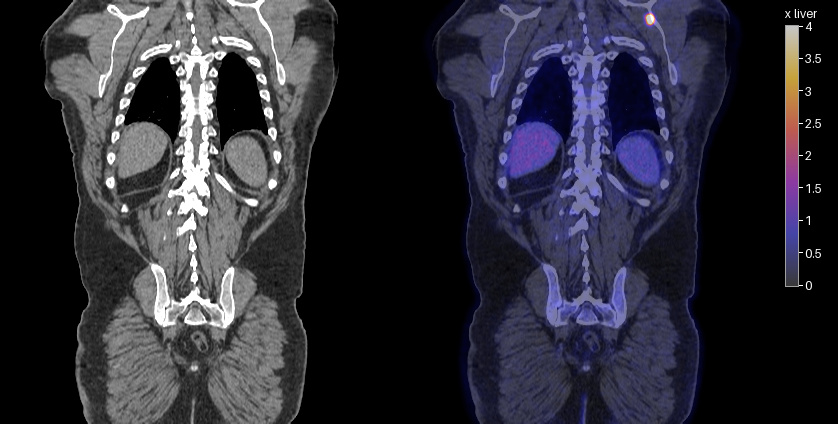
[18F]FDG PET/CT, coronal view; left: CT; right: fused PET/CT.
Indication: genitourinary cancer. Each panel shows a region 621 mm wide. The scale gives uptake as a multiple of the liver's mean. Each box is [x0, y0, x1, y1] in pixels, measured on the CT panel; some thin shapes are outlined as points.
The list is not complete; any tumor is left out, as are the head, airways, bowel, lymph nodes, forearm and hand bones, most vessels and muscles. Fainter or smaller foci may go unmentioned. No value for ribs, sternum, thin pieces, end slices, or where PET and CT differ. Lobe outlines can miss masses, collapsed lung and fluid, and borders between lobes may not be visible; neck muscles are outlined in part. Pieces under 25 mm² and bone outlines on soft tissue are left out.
The plane lies in the back part of the trunk.
Liver, [116, 122, 167, 177], here 1.0 times the whole liver's mean. Left lower lobe [215, 53, 266, 145]: mean uptake 0.3 times the liver's. Right lower lobe, [125, 58, 179, 140], mean uptake 0.3 times the liver's. Spleen [226, 137, 266, 187]: mean uptake 0.8 times the liver's. The left deep back muscles are at [197, 188, 240, 295] and [196, 0, 216, 52], mean uptake 0.2 times the liver's. The right deep back muscles are at [144, 216, 190, 294] and [168, 9, 191, 52], mean uptake 0.3 times the liver's. Left gluteus maximus [210, 295, 282, 423]: mean uptake 0.2 times the liver's. Right gluteus maximus, [104, 298, 175, 423], mean uptake 0.2 times the liver's. Left gluteus medius [233, 268, 255, 305]: mean uptake 0.2 times the liver's. Right gluteus medius [134, 268, 155, 309]: mean uptake 0.2 times the liver's. The left ilium is at [220, 268, 233, 324], mean uptake 0.7 times the liver's. Right ilium [150, 265, 168, 324]: mean uptake 0.6 times the liver's. The sacrum and coccyx are at outline 195,289 199,291 197,293 198,296 209,298 211,304 217,304 219,309 223,311 225,327 211,324 213,318 211,313 197,299 192,299 190,303 186,304 184,310 176,315 173,324 163,325 163,321 166,318 166,310 172,307 172,300 181,302 182,298 and [185, 310, 206, 324] and [191, 366, 196, 370], mean uptake 0.6 times the liver's. Left scapula outline 227,0 233,0 234,2 240,2 241,4 253,4 257,0 265,0 262,2 259,8 259,12 261,18 265,21 272,34 272,46 276,54 278,63 281,64 284,69 283,83 279,82 275,54 273,52 270,34 267,31 267,28 261,22 256,9 254,7 249,7 248,5 232,5: mean uptake 0.4 times the liver's. Right scapula outline 109,6 114,6 124,15 136,15 139,11 149,8 140,18 129,20 120,35 115,39 112,67 105,81 102,95 99,95 100,77 107,73 110,68 113,41 122,25 121,19 109,12: mean uptake 0.3 times the liver's. Vertebrae (parts of 17 levels), [186, 13, 192, 20] and [191, 24, 194, 33] and [192, 38, 196, 44] and [212, 38, 216, 44] and [176, 41, 180, 48] and [191, 45, 201, 53] and [179, 53, 213, 68] and [186, 66, 192, 80] and [201, 66, 206, 80] and [184, 84, 193, 98] and [200, 84, 205, 97] and [185, 99, 207, 113] and [185, 114, 193, 127] and [201, 114, 206, 125] and [202, 128, 207, 140] and [186, 129, 191, 140] and [183, 141, 192, 164] and [198, 143, 209, 166] and [182, 165, 209, 194] and outline 185,180 186,194 194,193 196,195 196,200 200,201 202,206 202,215 192,205 185,213 185,197 182,194 168,196 169,191 181,188 and [203, 184, 209, 196] and [178, 203, 183, 215] and [204, 208, 207, 215] and [168, 210, 172, 215] and [182, 214, 196, 232] and [176, 227, 181, 235] and [188, 236, 196, 250] and [191, 255, 196, 269] and [191, 272, 196, 282], mean uptake 0.5 times the liver's. Right ribs: [140, 45, 171, 59] and [170, 56, 178, 63] and [177, 66, 184, 74] and [133, 68, 144, 78] and [180, 81, 184, 89] and [125, 83, 134, 93] and [182, 98, 184, 104] and [120, 99, 129, 108] and [182, 111, 185, 119] and [116, 114, 124, 125] and [179, 126, 184, 136] and [111, 131, 118, 142] and [177, 146, 183, 155] and [108, 154, 114, 164] and [171, 169, 178, 177] and [106, 178, 114, 188] and [121, 204, 126, 211]. Left ribs: [220, 38, 251, 50] and [247, 56, 260, 67] and [209, 69, 216, 76] and [256, 75, 265, 83] and [206, 81, 214, 91] and [260, 90, 269, 100] and [207, 94, 212, 104] and [264, 107, 272, 119] and [208, 109, 212, 119] and [209, 126, 214, 136] and [268, 128, 275, 140] and [209, 144, 216, 153] and [274, 152, 280, 162] and [215, 174, 231, 190] and [269, 180, 275, 188] and [245, 199, 257, 205].
There is a focus of increased uptake in the lower neck or upper chest, left of the midline, next to the left scapula (peak over 4 x liver, where the scale ends), at [252, 13, 262, 25].